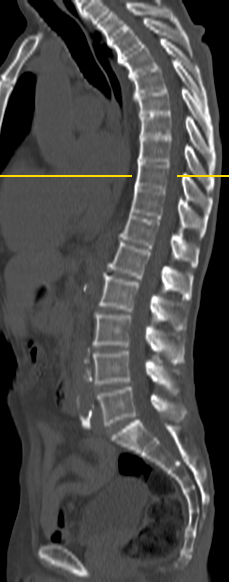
The yellow line on this side view shows where the following axial slice lies.
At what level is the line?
The line crosses the T10 vertebral body.
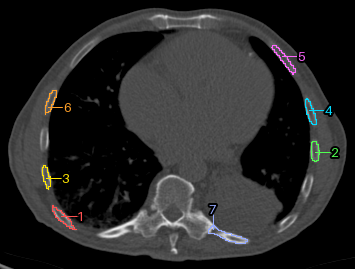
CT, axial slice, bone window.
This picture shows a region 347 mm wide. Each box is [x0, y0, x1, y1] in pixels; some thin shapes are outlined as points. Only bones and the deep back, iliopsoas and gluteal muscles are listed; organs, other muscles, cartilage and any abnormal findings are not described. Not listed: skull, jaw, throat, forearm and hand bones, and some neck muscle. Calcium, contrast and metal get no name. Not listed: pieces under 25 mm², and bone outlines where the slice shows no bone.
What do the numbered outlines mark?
1: right 9th rib
2: left 7th rib
3: right 8th rib
4: left 6th rib
5: left 5th rib
6: right 6th rib
7: left 10th rib
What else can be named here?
Part of T9: [169, 233, 178, 252]
T10 vertebra: [142, 175, 204, 238]
Left 8th rib: [302, 175, 311, 201]
Left 9th rib: [277, 215, 296, 232]
Right 5th rib: [69, 41, 94, 67]
Right 7th rib: [40, 128, 48, 151]
Right 10th rib: outline 142,210 147,210 147,213 140,219 137,231 125,232 116,237 98,235 125,224
Sternum: [164, 15, 201, 27]
Left deep back muscles: [179, 235, 221, 252]
Right deep back muscles: [128, 233, 168, 249]